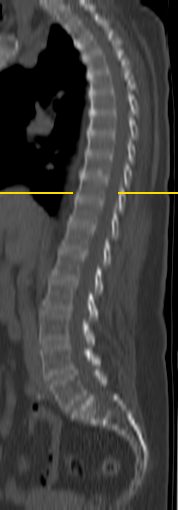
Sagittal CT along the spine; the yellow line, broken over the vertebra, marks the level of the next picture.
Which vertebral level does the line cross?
The slice is at T10.
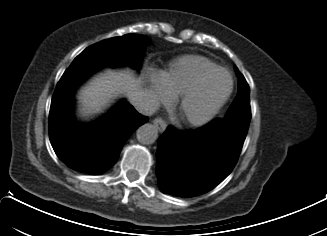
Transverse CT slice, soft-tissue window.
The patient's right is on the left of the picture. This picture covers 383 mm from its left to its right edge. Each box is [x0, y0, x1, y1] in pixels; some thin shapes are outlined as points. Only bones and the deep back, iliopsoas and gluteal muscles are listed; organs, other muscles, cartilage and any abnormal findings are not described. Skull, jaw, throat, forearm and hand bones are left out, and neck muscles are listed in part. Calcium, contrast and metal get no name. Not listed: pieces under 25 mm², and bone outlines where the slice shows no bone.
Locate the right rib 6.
At [71, 46, 82, 58].
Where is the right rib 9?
At [46, 140, 57, 163].
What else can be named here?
Right paraspinal muscles: [84, 184, 122, 199]
Left rib 10: [158, 193, 185, 205]
Left rib 9: [210, 175, 231, 194]
Part of T9: [122, 188, 129, 202]
Right rib 5: [108, 31, 119, 36]
Left rib 8: [242, 137, 249, 153]
Left rib 7: [250, 101, 255, 117]
T10: [106, 146, 152, 196]
Right rib 8: [46, 97, 50, 114]
Right rib 10: [78, 176, 104, 181]
Left rib 6: [244, 73, 253, 87]
Left paraspinal muscles: [130, 191, 166, 212]
Right rib 7: [55, 69, 63, 81]